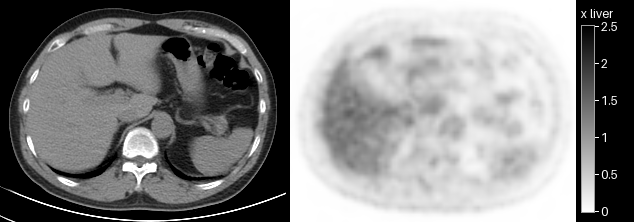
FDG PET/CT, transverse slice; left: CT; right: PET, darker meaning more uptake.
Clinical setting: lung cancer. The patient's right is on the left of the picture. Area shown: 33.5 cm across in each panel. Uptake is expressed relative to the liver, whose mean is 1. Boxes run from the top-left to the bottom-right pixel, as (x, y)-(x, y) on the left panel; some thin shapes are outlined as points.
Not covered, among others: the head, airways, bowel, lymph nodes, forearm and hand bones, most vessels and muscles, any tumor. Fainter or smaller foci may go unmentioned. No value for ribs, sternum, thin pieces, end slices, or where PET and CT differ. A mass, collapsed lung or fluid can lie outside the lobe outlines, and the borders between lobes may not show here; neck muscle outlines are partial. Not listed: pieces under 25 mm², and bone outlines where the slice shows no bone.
Abdominal level.
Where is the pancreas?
At (214, 116)-(225, 129).
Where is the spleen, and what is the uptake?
At (191, 127)-(252, 171); mean uptake 0.5 times the liver's.
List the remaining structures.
Right lower lobe: (75, 166)-(106, 176)
Stomach: (153, 37)-(204, 103); mean uptake 0.3 times the liver's
Right deep back muscles: (86, 174)-(134, 198); mean uptake 0.4 times the liver's
Left lower lobe: (171, 166)-(191, 179)
Left deep back muscles: (143, 175)-(193, 200); mean uptake 0.3 times the liver's
Left ribs: (255, 70)-(261, 81) and (261, 100)-(265, 112) and (251, 136)-(259, 153) and (199, 180)-(222, 189)
Aorta: (151, 115)-(173, 138); mean uptake 0.8 times the liver's
Liver: (28, 33)-(167, 167); mean uptake on this slice 1.0 times the whole liver's mean
Vertebra: (123, 129)-(157, 181)
Inferior vena cava: (118, 107)-(138, 121); mean uptake 0.8 times the liver's
Portal and splenic vein: (103, 89)-(126, 97) and (202, 121)-(213, 132)
Right ribs: (30, 70)-(37, 82) and (23, 99)-(28, 111) and (27, 136)-(34, 154) and (58, 177)-(76, 185)